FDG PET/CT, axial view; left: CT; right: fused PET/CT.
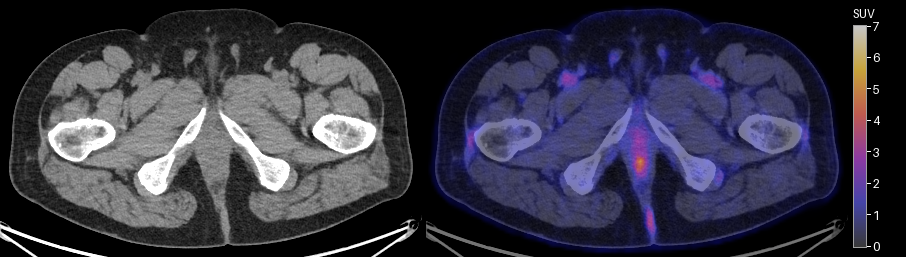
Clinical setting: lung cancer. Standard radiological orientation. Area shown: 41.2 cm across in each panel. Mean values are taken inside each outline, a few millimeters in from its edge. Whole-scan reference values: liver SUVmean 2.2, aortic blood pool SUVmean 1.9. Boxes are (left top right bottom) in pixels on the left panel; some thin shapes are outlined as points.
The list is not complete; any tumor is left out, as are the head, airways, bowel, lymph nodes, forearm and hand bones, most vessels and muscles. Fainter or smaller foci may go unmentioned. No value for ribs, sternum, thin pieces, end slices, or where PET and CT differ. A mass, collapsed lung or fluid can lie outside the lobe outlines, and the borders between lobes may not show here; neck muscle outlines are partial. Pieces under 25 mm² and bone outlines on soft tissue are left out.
Pelvic level.
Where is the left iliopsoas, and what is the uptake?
At (305 92 326 116); SUVmean 0.8.
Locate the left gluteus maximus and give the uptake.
At (252 155 385 219); SUVmean 0.6.
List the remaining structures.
Right iliopsoas: (99 90 122 118); SUVmean 0.6
Left inferior pubic (ischiopubic) ramus and ischium: outline 219,110 262,154 287,163 287,177 277,190 262,184 256,165 234,141; SUVmean 1.0
Right inferior pubic (ischiopubic) ramus and ischium: outline 202,108 204,115 199,129 195,137 175,153 164,181 164,190 157,194 150,192 139,179 140,169 144,164 167,155; SUVmean 0.9
Right femur: (48 118 115 161); SUVmean 0.6
Right gluteus maximus: (45 160 193 226); SUVmean 0.5
Left femur: (312 114 375 153); SUVmean 0.7
There is also increased uptake at (211 158 216 168) (peak SUV 5.1 in this picture), outside the named organs.